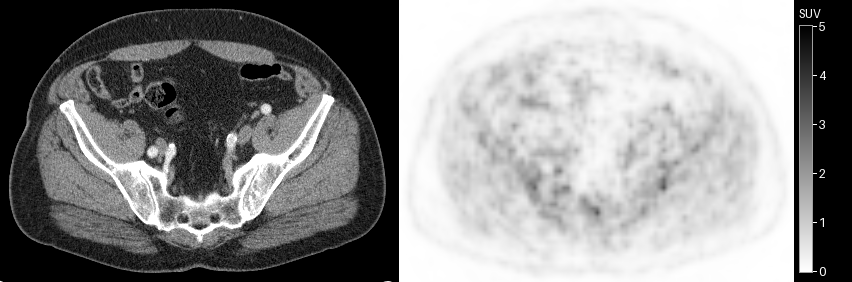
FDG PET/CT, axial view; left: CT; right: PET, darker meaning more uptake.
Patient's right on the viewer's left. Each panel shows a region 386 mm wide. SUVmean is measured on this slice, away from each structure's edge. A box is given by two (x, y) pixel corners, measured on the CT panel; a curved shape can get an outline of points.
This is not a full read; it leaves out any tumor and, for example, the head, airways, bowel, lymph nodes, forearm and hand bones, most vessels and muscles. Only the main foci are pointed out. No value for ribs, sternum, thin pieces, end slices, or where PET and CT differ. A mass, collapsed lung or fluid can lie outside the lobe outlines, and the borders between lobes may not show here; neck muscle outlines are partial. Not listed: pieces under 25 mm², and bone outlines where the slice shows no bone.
Pelvis.
On this slice:
- Left iliac artery: (261, 104)-(271, 113)
- Right iliac artery: (147, 146)-(157, 156)
- Left iliac vein: (238, 124)-(252, 143)
- Right iliac vein: (158, 140)-(166, 154)
- Left deep back muscles: (210, 231)-(228, 242)
- Right deep back muscles: (167, 229)-(194, 245); SUVmean 0.7
- Left gluteus maximus: (247, 201)-(354, 246); SUVmean 0.6
- Right gluteus maximus: (50, 206)-(149, 251); SUVmean 0.6
- Left gluteus medius: (272, 118)-(355, 211); SUVmean 0.9
- Right gluteus medius: (38, 126)-(126, 213); SUVmean 0.8
- Left gluteus minimus: outline (332, 107) (342, 114) (343, 122) (335, 130) (325, 151) (302, 171) (290, 174) (290, 169) (312, 151) (324, 118); SUVmean 0.9
- Right gluteus minimus: outline (59, 117) (66, 121) (81, 151) (103, 170) (106, 179) (87, 171) (65, 148) (56, 131) (55, 123); SUVmean 0.8
- Left iliopsoas: (252, 95)-(320, 154); SUVmean 0.9
- Right iliopsoas: (81, 107)-(145, 160); SUVmean 0.8
- Left ilium: outline (323, 95) (332, 97) (332, 103) (311, 151) (283, 175) (265, 205) (249, 219) (244, 201) (255, 176) (253, 158) (259, 154) (277, 155) (285, 150) (316, 113); SUVmean 1.5
- Right ilium: outline (69, 100) (102, 150) (119, 163) (137, 161) (140, 164) (138, 173) (148, 184) (154, 206) (151, 222) (139, 219) (116, 181) (82, 151) (69, 118) (59, 108); SUVmean 1.6
- Sacrum: outline (250, 160) (254, 160) (255, 171) (241, 200) (241, 208) (248, 219) (240, 226) (216, 226) (204, 233) (199, 242) (196, 235) (186, 228) (178, 226) (162, 230) (153, 223) (155, 200) (149, 183) (141, 174) (142, 167) (152, 167) (165, 175) (165, 189) (170, 197) (186, 197) (201, 203) (212, 194) (222, 198) (231, 195) (235, 189) (233, 177) (236, 170); SUVmean 1.3